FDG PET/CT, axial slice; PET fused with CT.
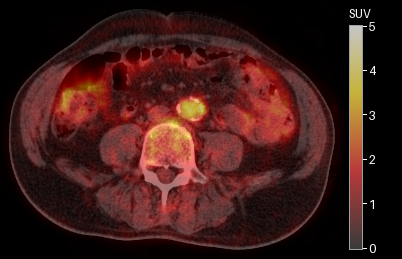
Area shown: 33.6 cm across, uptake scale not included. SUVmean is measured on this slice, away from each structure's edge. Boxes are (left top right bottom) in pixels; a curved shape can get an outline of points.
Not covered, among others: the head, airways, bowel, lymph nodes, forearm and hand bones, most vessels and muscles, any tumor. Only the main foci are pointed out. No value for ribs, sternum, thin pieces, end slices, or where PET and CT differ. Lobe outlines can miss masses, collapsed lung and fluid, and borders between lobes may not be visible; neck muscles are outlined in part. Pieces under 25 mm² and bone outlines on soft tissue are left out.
Lower abdomen, at the iliac crests.
On this slice:
- Aorta: (176 97 203 120); SUVmean 3.3
- Inferior vena cava: (148 106 167 120); SUVmean 1.7
- Left deep back muscles: (171 187 230 231); SUVmean 0.8
- Right deep back muscles: (97 184 160 226); SUVmean 0.8
- Left psoas: (204 132 241 169); SUVmean 1.0
- Right psoas: (102 124 140 165); SUVmean 1.0
- Left ilium: (250 170 273 185)
- Vertebra: (136 124 206 206); SUVmean 2.1